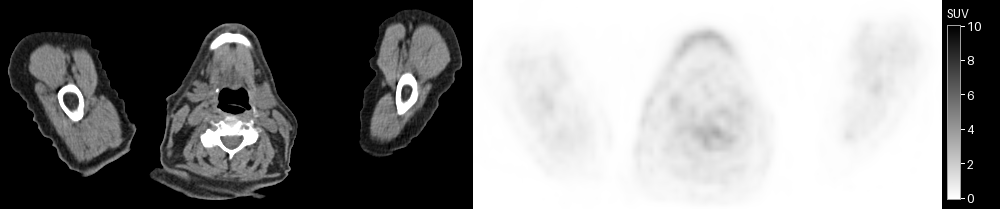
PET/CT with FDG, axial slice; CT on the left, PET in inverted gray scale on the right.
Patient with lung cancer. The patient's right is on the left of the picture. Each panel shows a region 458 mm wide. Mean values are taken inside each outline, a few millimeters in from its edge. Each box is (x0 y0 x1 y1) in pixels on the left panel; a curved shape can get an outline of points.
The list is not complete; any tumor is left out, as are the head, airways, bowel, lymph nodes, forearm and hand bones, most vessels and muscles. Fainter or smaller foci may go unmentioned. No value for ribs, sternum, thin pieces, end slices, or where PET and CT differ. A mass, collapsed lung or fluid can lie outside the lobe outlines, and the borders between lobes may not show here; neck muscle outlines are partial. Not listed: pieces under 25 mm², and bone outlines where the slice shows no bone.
Level of the middle cervical spine.
The left humerus is at (396 73 416 115), SUVmean about 1.0. Right humerus (58 84 83 121): SUVmean about 1.2. The cervical vertebra is at (200 120 257 158), SUVmean about 2.4.